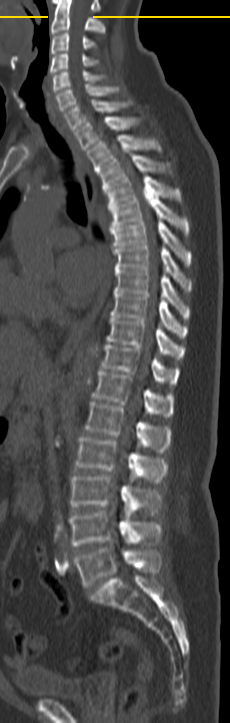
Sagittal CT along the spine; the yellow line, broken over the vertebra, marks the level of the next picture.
The line runs through the body of C2.
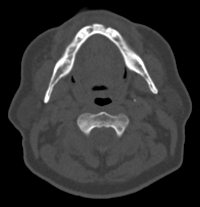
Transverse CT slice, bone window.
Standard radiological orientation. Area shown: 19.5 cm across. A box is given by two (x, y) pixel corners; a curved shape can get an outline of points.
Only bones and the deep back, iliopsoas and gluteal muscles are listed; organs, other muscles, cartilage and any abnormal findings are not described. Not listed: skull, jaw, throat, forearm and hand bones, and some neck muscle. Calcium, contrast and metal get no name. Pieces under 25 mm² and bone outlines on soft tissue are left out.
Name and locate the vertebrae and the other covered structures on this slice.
Anatomy:
C2: (77, 111)-(128, 135)